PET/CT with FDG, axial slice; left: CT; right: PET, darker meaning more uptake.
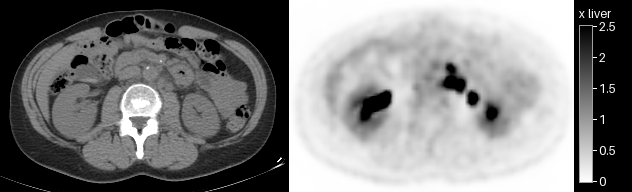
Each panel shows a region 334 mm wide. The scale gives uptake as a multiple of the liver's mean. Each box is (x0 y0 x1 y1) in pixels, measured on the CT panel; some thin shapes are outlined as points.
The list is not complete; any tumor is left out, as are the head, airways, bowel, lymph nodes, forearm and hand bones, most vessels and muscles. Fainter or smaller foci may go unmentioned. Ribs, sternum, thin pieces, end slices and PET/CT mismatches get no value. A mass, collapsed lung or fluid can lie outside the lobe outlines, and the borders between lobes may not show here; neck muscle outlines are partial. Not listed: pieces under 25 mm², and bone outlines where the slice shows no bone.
The slice passes through the abdomen.
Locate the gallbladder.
At (84 66 95 74).
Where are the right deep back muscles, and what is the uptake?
At (84 134 133 167); mean uptake 0.4 times the liver's.
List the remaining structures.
Left deep back muscles: (146 132 194 166); mean uptake 0.4 times the liver's
Liver: outline 65,46 76,46 76,51 68,67 51,79 47,90 49,114 46,118 36,99 38,78 47,61; mean uptake on this slice 0.9 times the whole liver's mean
Right kidney: (52 83 96 136); mean uptake 1.5 times the liver's
Inferior vena cava: (119 65 140 78)
Aorta: (142 65 155 80)
Right psoas: (102 88 118 123); mean uptake 0.4 times the liver's
Left kidney: (182 93 219 136); mean uptake 1.5 times the liver's
Vertebrae (parts of two levels): (118 84 160 135) and outline 129,125 136,130 139,137 148,125 153,130 141,143 141,157 136,154 137,144 135,139 126,133; mean uptake 0.9 times the liver's
Left psoas: (161 92 177 123); mean uptake 0.3 times the liver's
Increased uptake in or close to the left kidney lies at (179 91 189 104) and (197 105 208 121); brightest of these: peak over 2.5 x liver, where the scale ends. Increased uptake in or close to the right kidney lies at (71 91 101 121); peak over 2.5 x liver, where the scale ends.
Further areas of uptake in the abdomen or pelvis: (153 64 176 91); peak over 2.5 x liver, where the scale ends.